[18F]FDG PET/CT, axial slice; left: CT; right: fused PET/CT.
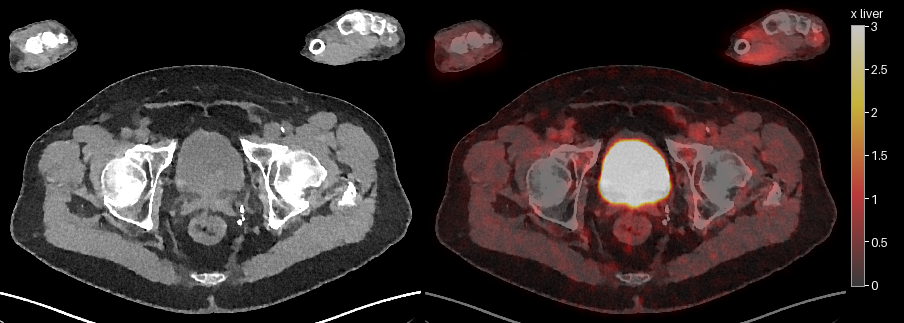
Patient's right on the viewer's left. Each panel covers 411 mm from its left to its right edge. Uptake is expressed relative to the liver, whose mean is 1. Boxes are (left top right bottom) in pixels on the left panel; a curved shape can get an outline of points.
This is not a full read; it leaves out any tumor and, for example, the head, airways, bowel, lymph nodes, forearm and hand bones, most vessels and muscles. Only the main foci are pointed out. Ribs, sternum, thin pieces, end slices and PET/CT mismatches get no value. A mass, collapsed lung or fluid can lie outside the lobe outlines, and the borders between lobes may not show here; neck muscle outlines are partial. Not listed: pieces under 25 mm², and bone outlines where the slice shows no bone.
Pelvic level.
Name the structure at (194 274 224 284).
Coccyx or lowest sacrum.
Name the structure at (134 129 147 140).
Right external iliac or femoral vein.
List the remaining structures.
Right iliopsoas: (87 131 126 151); mean uptake 0.4 times the liver's
Left hip bone around the acetabulum: outline 240,139 263,145 279,143 288,148 287,156 279,164 273,163 271,179 280,190 307,200 308,205 307,209 283,222 281,227 269,227 265,179 260,168 246,156; mean uptake 0.3 times the liver's
Urinary bladder: (176 130 244 193); peak above 3 times the liver's mean, the top of the scale
Right femur: (100 157 145 201); mean uptake 0.1 times the liver's
Right external iliac or femoral artery: (121 128 132 137)
Left femoral vein: (264 123 280 140); mean uptake 0.8 times the liver's
Left gluteus maximus: outline 362,208 370,209 370,220 361,236 322,248 261,279 242,276 242,269 248,261 311,221; mean uptake 0.3 times the liver's
Right gluteus maximus: outline 50,211 67,223 89,224 141,246 177,269 181,279 175,284 159,282 107,257 56,244 48,234; mean uptake 0.3 times the liver's
Right gluteus minimus: (74 172 103 208); mean uptake 0.3 times the liver's
Right gluteus medius: (44 168 86 223); mean uptake 0.3 times the liver's
Left femur: (274 150 328 201) and (337 180 356 207); mean uptake 0.1 times the liver's
Left femoral artery: (281 121 292 133)
Left iliopsoas: (288 124 323 147); mean uptake 0.4 times the liver's
Right hip bone around the acetabulum: (103 140 176 230); mean uptake 0.3 times the liver's
Increased uptake in or close to the urinary bladder lies at (174 140 245 206); peak above 3 times the liver's mean, the top of the scale.